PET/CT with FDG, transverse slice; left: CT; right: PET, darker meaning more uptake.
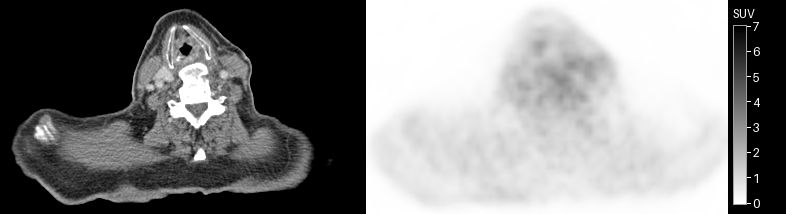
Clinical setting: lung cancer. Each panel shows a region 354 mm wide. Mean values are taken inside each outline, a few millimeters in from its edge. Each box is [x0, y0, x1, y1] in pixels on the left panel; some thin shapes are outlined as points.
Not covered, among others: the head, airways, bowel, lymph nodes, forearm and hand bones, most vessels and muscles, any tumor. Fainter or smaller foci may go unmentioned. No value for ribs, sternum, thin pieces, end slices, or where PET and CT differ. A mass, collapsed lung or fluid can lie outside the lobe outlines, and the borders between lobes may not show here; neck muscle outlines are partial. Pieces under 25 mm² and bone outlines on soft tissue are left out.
The slice passes through the middle of the neck.
| Structure | Location | Uptake |
|---|---|---|
| left paraspinal muscles (part) | [206, 119, 228, 150] | mean SUV 1.3 |
| right paraspinal muscles (part) | [164, 122, 189, 150] | mean SUV 1.3 |
| right scapula | [35, 126, 49, 139] | - |
| cervical vertebrae (parts of three levels) | [179, 65, 208, 95] and [169, 87, 225, 127] and [195, 150, 205, 158] | mean SUV 2.3 |